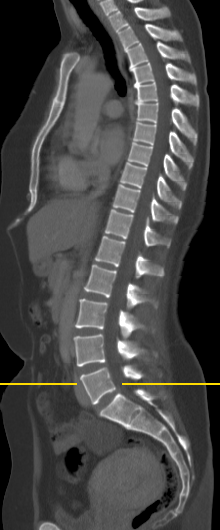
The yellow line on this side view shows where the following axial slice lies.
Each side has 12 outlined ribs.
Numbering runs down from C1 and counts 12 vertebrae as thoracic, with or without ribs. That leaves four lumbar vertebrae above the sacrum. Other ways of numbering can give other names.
The line runs through the body of L4.
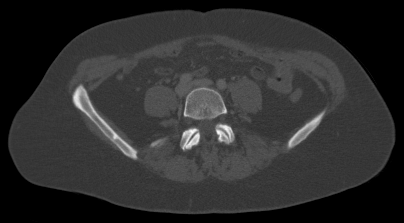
Transverse CT slice, bone window.
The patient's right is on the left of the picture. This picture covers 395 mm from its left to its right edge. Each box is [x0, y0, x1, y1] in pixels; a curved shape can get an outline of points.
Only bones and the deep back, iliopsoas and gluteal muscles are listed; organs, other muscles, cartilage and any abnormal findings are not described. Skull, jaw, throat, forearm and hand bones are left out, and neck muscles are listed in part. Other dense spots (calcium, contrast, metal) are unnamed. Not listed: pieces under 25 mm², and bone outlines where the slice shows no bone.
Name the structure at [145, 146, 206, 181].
Right deep back muscles.
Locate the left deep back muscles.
At [216, 143, 270, 179].
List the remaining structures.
Right gluteus medius: [82, 117, 103, 137]
Left psoas: [230, 78, 260, 111]
Left ilium: outline 325,108 326,111 317,127 289,150 282,148 294,132
L4 vertebra: [184, 88, 226, 119] and [187, 134, 200, 148] and [216, 131, 229, 144]
Right psoas: [145, 86, 176, 116]
Sacrum: [184, 131, 193, 136]
Right ilium: outline 79,83 83,83 99,116 138,151 138,159 128,158 73,104 71,94